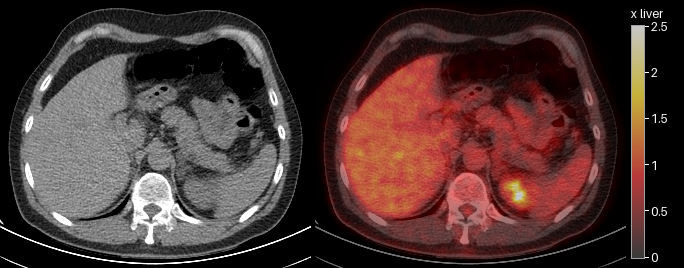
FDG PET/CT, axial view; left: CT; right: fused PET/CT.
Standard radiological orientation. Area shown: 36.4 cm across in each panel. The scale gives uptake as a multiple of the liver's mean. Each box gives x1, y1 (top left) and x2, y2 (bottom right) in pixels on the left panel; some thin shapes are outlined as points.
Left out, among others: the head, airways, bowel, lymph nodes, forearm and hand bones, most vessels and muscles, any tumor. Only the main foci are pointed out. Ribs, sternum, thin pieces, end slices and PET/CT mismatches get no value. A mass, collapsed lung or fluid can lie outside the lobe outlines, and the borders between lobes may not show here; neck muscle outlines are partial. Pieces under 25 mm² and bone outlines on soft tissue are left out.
The slice passes through the abdomen.
Structures:
Left adrenal gland: x1=178 y1=155 x2=191 y2=174
Left kidney: x1=184 y1=178 x2=209 y2=208; mean uptake 1.3 times the liver's
Liver: x1=28 y1=54 x2=145 y2=217; mean uptake on this slice 1.1 times the whole liver's mean
Right lower lobe: x1=110 y1=199 x2=126 y2=213
Pancreas: outline 173,105 183,109 195,121 199,138 206,146 215,153 226,155 231,170 221,172 202,166 184,152 183,136 178,128 161,119 164,109; mean uptake 0.6 times the liver's
Spleen: x1=205 y1=144 x2=276 y2=217; mean uptake 0.7 times the liver's
Stomach: x1=138 y1=84 x2=177 y2=110; mean uptake 0.6 times the liver's
Aorta: x1=147 y1=148 x2=171 y2=170; mean uptake 0.8 times the liver's
Inferior vena cava: x1=125 y1=136 x2=142 y2=151
Portal and splenic vein: x1=114 y1=113 x2=126 y2=124 and x1=177 y1=134 x2=183 y2=147
Left deep back muscles: x1=155 y1=224 x2=218 y2=245; mean uptake 0.3 times the liver's
Right deep back muscles: x1=85 y1=220 x2=144 y2=241; mean uptake 0.3 times the liver's
Vertebrae (parts of two levels): x1=131 y1=173 x2=173 y2=230 and x1=141 y1=222 x2=154 y2=243; mean uptake 0.7 times the liver's
Right ribs: x1=40 y1=75 x2=50 y2=90 and x1=26 y1=117 x2=32 y2=131 and x1=26 y1=164 x2=33 y2=187 and x1=52 y1=212 x2=71 y2=225
Left ribs: x1=270 y1=90 x2=277 y2=105 and x1=279 y1=126 x2=284 y2=139 and x1=274 y1=165 x2=282 y2=183 and x1=172 y1=204 x2=202 y2=223 and x1=240 y1=207 x2=257 y2=221
On PET there is increased uptake at x1=198 y1=184 x2=208 y2=200, in or next to the left kidney (peak over 2.5 x liver, where the scale ends).